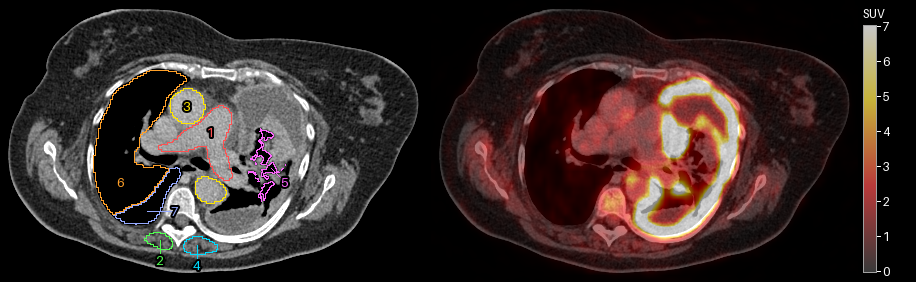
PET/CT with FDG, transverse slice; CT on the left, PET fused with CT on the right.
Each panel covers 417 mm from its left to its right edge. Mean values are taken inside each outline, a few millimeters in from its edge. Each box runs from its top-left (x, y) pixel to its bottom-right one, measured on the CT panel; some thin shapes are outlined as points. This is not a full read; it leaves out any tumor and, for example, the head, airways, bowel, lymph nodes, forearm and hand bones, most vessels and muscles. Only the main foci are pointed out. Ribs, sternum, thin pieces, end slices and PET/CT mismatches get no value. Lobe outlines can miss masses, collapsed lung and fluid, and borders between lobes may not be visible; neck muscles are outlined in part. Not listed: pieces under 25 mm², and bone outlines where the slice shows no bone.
Thoracic level.
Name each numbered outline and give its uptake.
1: pulmonary artery, SUVmean 1.3
2: right deep back muscles, SUVmean 1.0
3: aorta, SUVmean 1.8 away from the focus
4: left deep back muscles, SUVmean 1.3
5: left upper lobe
6: right upper lobe, SUVmean 0.6
7: right lower lobe
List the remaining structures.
Left lower lobe: (229, 197) to (260, 209)
Left scapula: (297, 175) to (334, 218)
Right scapula: (44, 142) to (75, 197)
Sternum: (201, 67) to (236, 79)
Vertebra: (167, 189) to (193, 217) and (162, 226) to (195, 245); SUVmean 3.1
Right ribs: (140, 62) to (166, 72) and (106, 81) to (122, 95) and (93, 108) to (103, 123) and (87, 145) to (92, 183) and (157, 214) to (164, 225)
Left ribs: (269, 75) to (280, 83) and (294, 95) to (308, 111) and (307, 124) to (313, 140) and (300, 155) to (308, 178) and outline (287, 199) (288, 204) (276, 223) (251, 240) (217, 240) (195, 222) (198, 215) (201, 223) (216, 234) (243, 235) (265, 225)
Increased uptake in the chest, left of the midline covers (199, 76) to (310, 238) (peak above SUV 7, the top of the scale). A focus of increased uptake lies in the aorta, at (196, 176) to (204, 182); peak SUV 5.0 in this picture.